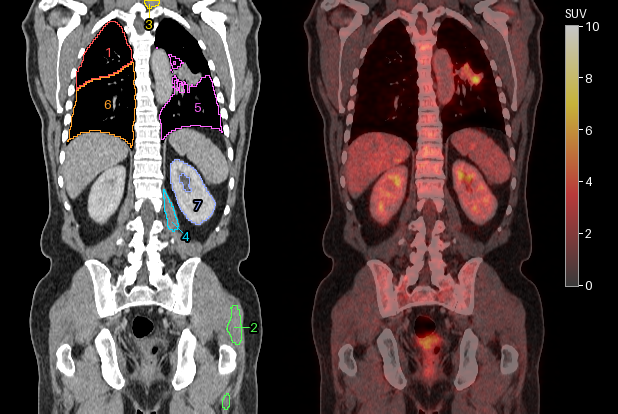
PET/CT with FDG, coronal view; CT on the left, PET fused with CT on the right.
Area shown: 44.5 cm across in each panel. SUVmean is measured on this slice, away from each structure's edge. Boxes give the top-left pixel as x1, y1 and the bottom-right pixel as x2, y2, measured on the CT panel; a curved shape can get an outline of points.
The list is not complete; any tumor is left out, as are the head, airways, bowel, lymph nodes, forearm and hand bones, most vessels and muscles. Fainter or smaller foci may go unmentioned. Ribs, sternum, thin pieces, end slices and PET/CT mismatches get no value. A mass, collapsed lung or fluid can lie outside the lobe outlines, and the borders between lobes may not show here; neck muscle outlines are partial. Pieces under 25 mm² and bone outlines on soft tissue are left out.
The plane lies in the back part of the trunk.
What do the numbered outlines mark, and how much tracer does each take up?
1: upper lobe of the right lung, mean SUV 0.6, well below the liver
2: left gluteus maximus, mean SUV 0.9
3: left paraspinal muscles, mean SUV 1.0
4: left psoas muscle, mean SUV 0.8
5: lower lobe of the left lung, mean SUV 0.7, well below the liver
6: lower lobe of the right lung, mean SUV 0.7, well below the liver
7: left kidney, mean SUV 2.9, similar to the liver
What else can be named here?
Right kidney: x1=88 y1=165 x2=124 y2=222; mean SUV 3.3, above the liver
Liver: x1=64 y1=133 x2=127 y2=198; mean SUV 2.6 outside the focus
Upper lobe of the left lung: x1=155 y1=19 x2=209 y2=76; mean SUV 0.7, well below the liver
Spleen: x1=169 y1=129 x2=227 y2=183; mean SUV 2.3, similar to the liver
Aorta: x1=151 y1=49 x2=171 y2=104; mean SUV 1.9, below the liver
Right paraspinal muscles: x1=116 y1=0 x2=132 y2=10; mean SUV 1.5
Right gluteus maximus: x1=50 y1=317 x2=63 y2=344 and x1=55 y1=296 x2=63 y2=308; mean SUV 1.0
Left gluteus medius: x1=193 y1=264 x2=230 y2=340; mean SUV 1.0
Right gluteus medius: x1=53 y1=266 x2=94 y2=336; mean SUV 1.1
Right psoas muscle: x1=119 y1=187 x2=132 y2=222
Left pelvic bone: x1=172 y1=330 x2=194 y2=389; mean SUV 0.6
Left iliac bone: x1=172 y1=257 x2=199 y2=314; mean SUV 2.1
Right iliac bone: x1=85 y1=259 x2=113 y2=316; mean SUV 2.1
Right pelvic bone: x1=95 y1=330 x2=122 y2=389; mean SUV 0.6
Sacrum: x1=111 y1=272 x2=175 y2=312; mean SUV 2.3
Left clavicle: x1=192 y1=0 x2=213 y2=12; mean SUV 0.6
Right clavicle: x1=59 y1=0 x2=85 y2=14; mean SUV 1.0
Left femur: x1=218 y1=345 x2=235 y2=374; mean SUV 0.5
Right femur: x1=56 y1=343 x2=74 y2=376; mean SUV 0.5
Left scapula: outline 206,6 211,11 223,13 225,17 225,40 234,79 233,110 229,108 232,93 229,62 218,32 208,25 200,14 and x1=225 y1=0 x2=234 y2=1; mean SUV 1.3
Right scapula: outline 73,11 79,15 78,23 64,37 59,47 57,98 61,111 57,111 56,69 59,46 57,28 71,18 and x1=39 y1=0 x2=58 y2=10; mean SUV 1.1
Vertebrae (parts of 17 levels): x1=131 y1=4 x2=144 y2=12 and x1=141 y1=7 x2=161 y2=21 and x1=115 y1=9 x2=134 y2=23 and x1=127 y1=21 x2=151 y2=40 and x1=132 y1=41 x2=150 y2=55 and x1=133 y1=54 x2=149 y2=68 and x1=135 y1=69 x2=149 y2=81 and x1=135 y1=82 x2=152 y2=95 and x1=136 y1=96 x2=155 y2=110 and x1=135 y1=112 x2=158 y2=125 and x1=136 y1=127 x2=158 y2=141 and x1=134 y1=144 x2=160 y2=158 and x1=133 y1=161 x2=162 y2=177 and x1=133 y1=180 x2=160 y2=196 and x1=152 y1=199 x2=160 y2=211 and x1=135 y1=200 x2=141 y2=209 and x1=126 y1=217 x2=143 y2=241 and x1=150 y1=221 x2=162 y2=233 and outline 135,232 138,243 143,244 144,247 150,243 153,236 157,238 158,242 167,243 159,250 155,249 150,261 149,255 144,248 141,251 140,258 135,263 135,247 130,244 and x1=117 y1=240 x2=121 y2=243 and x1=127 y1=253 x2=141 y2=271 and x1=146 y1=253 x2=162 y2=273; mean SUV 2.7 outside the foci
Right ribs: outline 111,11 114,11 115,16 110,20 102,23 92,33 95,24 101,19 107,17 and x1=124 y1=26 x2=128 y2=33 and x1=78 y1=49 x2=83 y2=57 and x1=71 y1=69 x2=75 y2=78 and x1=68 y1=86 x2=73 y2=95 and x1=66 y1=101 x2=71 y2=110 and x1=64 y1=114 x2=70 y2=125 and x1=62 y1=131 x2=66 y2=141 and x1=60 y1=152 x2=63 y2=162 and x1=59 y1=176 x2=61 y2=186 and x1=64 y1=200 x2=69 y2=209
Left ribs: outline 163,9 168,9 172,13 176,13 177,15 179,15 185,21 188,27 186,27 181,21 175,20 168,14 165,14 163,12 and x1=151 y1=22 x2=157 y2=29 and x1=198 y1=41 x2=204 y2=48 and x1=208 y1=60 x2=213 y2=70 and x1=213 y1=77 x2=218 y2=85 and x1=217 y1=94 x2=222 y2=102 and x1=221 y1=109 x2=226 y2=119 and x1=223 y1=126 x2=228 y2=136 and x1=228 y1=148 x2=232 y2=158 and x1=230 y1=178 x2=232 y2=188 and x1=224 y1=204 x2=228 y2=213
On PET there is increased uptake at x1=175 y1=167 x2=192 y2=183, x1=189 y1=204 x2=195 y2=211 and x1=195 y1=185 x2=201 y2=190, in or next to the left kidney (highest among them: SUV up to 6.5 here). On PET there is increased uptake at x1=97 y1=187 x2=111 y2=198, x1=97 y1=200 x2=100 y2=211 and x1=104 y1=174 x2=118 y2=186, in or next to the right kidney (brightest of these: SUV up to 6.2 here).
A focus of increased uptake lies in the chest, left of the midline, next to the lower lobe of the left lung and the upper lobe of the left lung, at x1=179 y1=64 x2=198 y2=83; SUV up to 7.6 here. A focus of increased uptake lies in the spine, at x1=141 y1=146 x2=152 y2=156; SUV up to 4.7 here. There is a focus of increased uptake over the liver (SUV up to 4.6 here), at x1=113 y1=159 x2=118 y2=162. A focus of increased uptake lies in the spine, at x1=153 y1=165 x2=155 y2=171; SUV up to 4.2 here.
There is increased uptake at x1=136 y1=333 x2=155 y2=349 (SUV up to 5.5 here).